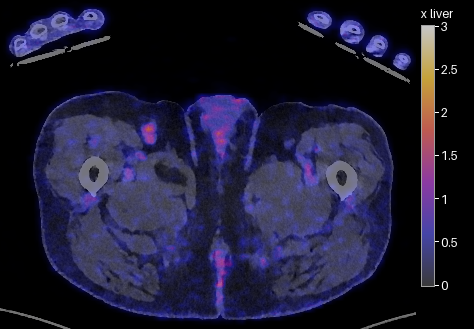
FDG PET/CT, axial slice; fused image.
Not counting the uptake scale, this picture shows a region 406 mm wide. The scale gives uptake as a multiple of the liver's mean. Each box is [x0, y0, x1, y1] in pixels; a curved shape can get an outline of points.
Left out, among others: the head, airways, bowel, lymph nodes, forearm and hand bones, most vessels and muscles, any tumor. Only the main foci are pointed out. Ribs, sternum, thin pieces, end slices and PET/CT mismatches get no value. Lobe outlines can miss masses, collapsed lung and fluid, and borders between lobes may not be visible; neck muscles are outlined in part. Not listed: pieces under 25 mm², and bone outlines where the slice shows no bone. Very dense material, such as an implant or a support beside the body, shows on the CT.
Upper thighs.
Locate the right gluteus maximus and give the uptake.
At [72, 219, 153, 295]; about 0.2 x liver.
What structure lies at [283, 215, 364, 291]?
Left gluteus maximus, about 0.2 x liver.
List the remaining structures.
Left femur: [325, 160, 358, 199]; about 0.1 x liver
Right femur: [78, 155, 108, 194]; about 0.1 x liver